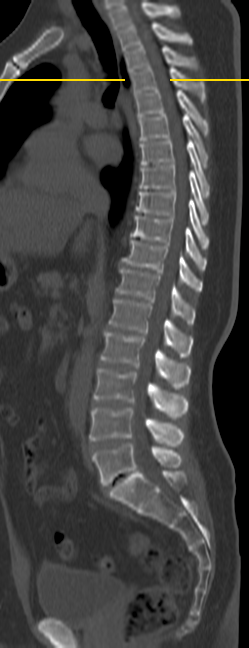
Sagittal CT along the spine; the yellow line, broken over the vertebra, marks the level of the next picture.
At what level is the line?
The slice is at T4.
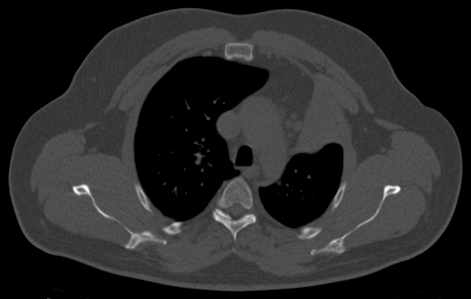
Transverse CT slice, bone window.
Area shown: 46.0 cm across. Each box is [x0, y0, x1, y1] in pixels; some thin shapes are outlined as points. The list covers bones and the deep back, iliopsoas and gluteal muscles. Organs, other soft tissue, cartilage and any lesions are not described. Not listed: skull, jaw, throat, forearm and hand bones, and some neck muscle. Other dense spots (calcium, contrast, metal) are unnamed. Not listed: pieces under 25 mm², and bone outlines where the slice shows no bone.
Structures:
T4: [219, 177, 251, 208] and outline 249,214 255,217 255,222 240,228 236,232 235,239 231,231 214,217 214,215 219,215 225,218 230,217 231,220 239,220
Part of T5: [214, 209, 228, 217]
Left rib 3: [333, 183, 345, 208]
Left rib 4: [299, 228, 321, 237]
Right rib 3: [135, 184, 150, 211]
Right rib 4: [163, 223, 181, 233]
Sternum: [225, 42, 252, 60]
Left scapula: outline 386,185 397,185 400,189 385,198 370,221 344,238 342,251 311,253 313,249 324,247 368,219 376,211
Right scapula: outline 79,184 86,184 98,207 118,220 123,226 137,233 150,231 164,239 165,242 143,241 133,248 126,247 125,245 130,238 129,232 116,220 103,216 87,195 75,194 72,187
Left paraspinal muscles: [240, 226, 275, 254]
Right paraspinal muscles: [192, 226, 230, 253]